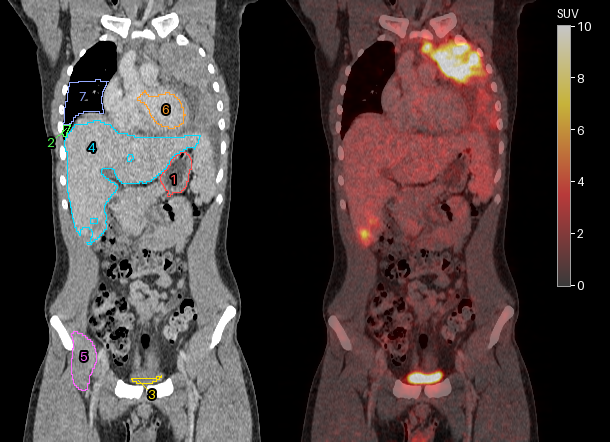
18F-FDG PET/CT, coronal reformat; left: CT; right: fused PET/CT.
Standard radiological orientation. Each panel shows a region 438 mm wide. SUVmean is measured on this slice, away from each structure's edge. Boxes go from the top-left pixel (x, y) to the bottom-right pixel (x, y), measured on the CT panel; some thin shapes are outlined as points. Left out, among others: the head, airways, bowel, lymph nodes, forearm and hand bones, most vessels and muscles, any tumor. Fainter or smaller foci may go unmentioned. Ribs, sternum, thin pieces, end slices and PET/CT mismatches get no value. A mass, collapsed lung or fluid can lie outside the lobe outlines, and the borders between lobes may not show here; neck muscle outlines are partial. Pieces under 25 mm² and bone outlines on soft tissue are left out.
The plane lies in the front part of the trunk.
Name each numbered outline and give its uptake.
1: stomach, SUVmean about 1.5
2: right lower lobe
3: urinary bladder, peak over SUV 10, where the scale ends
4: liver, SUVmean about 2.1 outside the focus
5: right iliopsoas, SUVmean about 0.8
6: left ventricle, SUVmean about 1.6
7: right middle lobe, SUVmean about 0.5
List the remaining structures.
Gallbladder: (103, 169) to (113, 177)
Right upper lobe: (70, 41) to (116, 81); SUVmean about 0.5
Pancreas: (118, 182) to (164, 233); SUVmean about 1.6
Spleen: (190, 137) to (214, 199); SUVmean about 2.5
Myocardium: outline (148, 86) (171, 86) (185, 97) (188, 103) (189, 121) (183, 130) (180, 132) (156, 132) (147, 128) (140, 121) (135, 101) (145, 105) (150, 117) (156, 124) (168, 129) (174, 129) (183, 124) (184, 116) (186, 115) (180, 99) (174, 93) (165, 91) (157, 95) (149, 95) (146, 91); SUVmean about 1.8
Right atrium: (103, 77) to (128, 123); SUVmean about 1.4
Right ventricle: (117, 99) to (149, 132); SUVmean about 1.4
Aorta: (119, 52) to (141, 95); SUVmean about 1.6
Left external iliac or femoral artery: (180, 350) to (186, 360)
Right external iliac artery: (97, 348) to (103, 360)
Left external iliac or femoral vein: (177, 356) to (185, 377)
Right external iliac or femoral vein: (96, 356) to (108, 389)
Portal and splenic vein: (128, 155) to (132, 160)
Main pulmonary artery: (139, 64) to (157, 83); SUVmean about 1.7
Left gluteus medius: (226, 345) to (235, 359)
Left gluteus minimus: (219, 328) to (228, 344); SUVmean about 0.9
Right gluteus minimus: (57, 341) to (61, 349)
Left iliopsoas: (187, 318) to (218, 389); SUVmean about 0.8
Left ilium: outline (229, 305) (235, 309) (235, 314) (224, 324) (216, 344) (212, 345) (219, 320); SUVmean about 1.5
Left pubic bone: (146, 380) to (171, 396); SUVmean about 1.8
Right pubic bone: (115, 380) to (141, 398); SUVmean about 1.8
Right ilium: (50, 317) to (71, 349); SUVmean about 1.4
Left clavicle: (152, 13) to (177, 36); SUVmean about 2.2
Right clavicle: (101, 15) to (129, 36); SUVmean about 1.8
Sternum: (132, 30) to (153, 38)
Right ribs: (100, 36) to (105, 40) and (81, 51) to (85, 55) and (68, 67) to (72, 76) and (62, 86) to (66, 95) and (60, 107) to (63, 113) and (58, 124) to (62, 132) and (60, 146) to (64, 158) and (60, 176) to (64, 184) and (62, 200) to (66, 207)
Left ribs: (177, 36) to (186, 44) and (199, 49) to (203, 55) and (208, 66) to (213, 72) and (213, 82) to (217, 91) and (217, 101) to (221, 109) and (218, 120) to (223, 128) and (220, 142) to (224, 153) and (215, 170) to (221, 181) and (217, 195) to (221, 201)
Increased uptake in the chest, left of the midline covers (141, 34) to (210, 85) (peak over SUV 10, where the scale ends). A focus of increased uptake lies over the liver, at (91, 219) to (97, 224); peak SUV 4.5 in this picture. Focal uptake in the chest, left of the midline, at (198, 88) to (211, 111): peak SUV 3.7 in this picture. A focus of increased uptake lies in the chest, left of the midline, next to a left rib, at (212, 105) to (218, 119); peak SUV 3.4 in this picture. Focal uptake in the chest, left of the midline, at (206, 112) to (210, 115): peak SUV 3.0 in this picture.
There is increased uptake at (81, 228) to (91, 241) (peak SUV 7.2 in this picture).